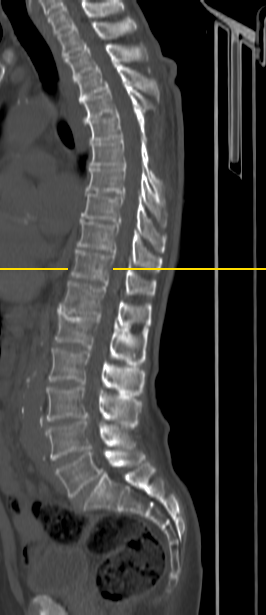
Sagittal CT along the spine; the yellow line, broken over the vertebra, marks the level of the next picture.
Level: T11.
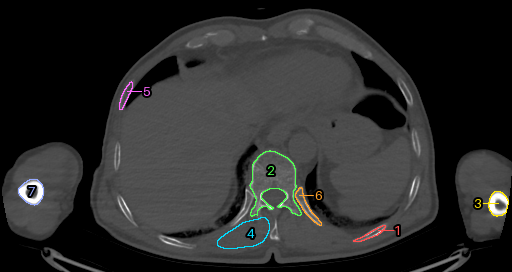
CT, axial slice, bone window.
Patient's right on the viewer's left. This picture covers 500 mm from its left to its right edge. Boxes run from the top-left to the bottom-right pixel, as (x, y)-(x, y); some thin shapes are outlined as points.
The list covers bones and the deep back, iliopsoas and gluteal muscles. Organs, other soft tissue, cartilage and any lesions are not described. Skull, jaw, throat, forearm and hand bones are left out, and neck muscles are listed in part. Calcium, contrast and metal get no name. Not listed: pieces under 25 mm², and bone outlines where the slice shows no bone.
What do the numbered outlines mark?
1: left 10th rib
2: T11 vertebra
3: left humerus
4: right deep back muscles
5: right 7th rib
6: left 11th rib
7: right humerus
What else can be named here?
Part of T10: (270, 224)-(278, 239)
Left 7th rib: (399, 81)-(412, 105)
Left 8th rib: (412, 131)-(419, 155)
Left 9th rib: (406, 177)-(418, 208)
Right 8th rib: (114, 143)-(119, 170)
Right 9th rib: (118, 197)-(136, 225)
Right 10th rib: (159, 236)-(195, 248)
Right 11th rib: (231, 189)-(253, 225)
Left deep back muscles: (281, 216)-(337, 247)